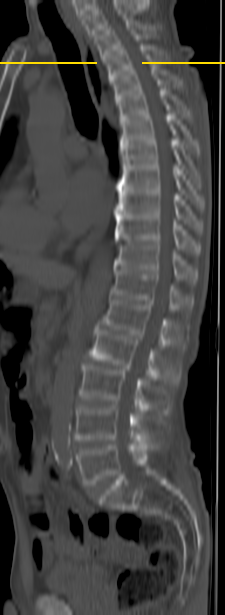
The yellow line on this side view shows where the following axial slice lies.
The slice is at T3.
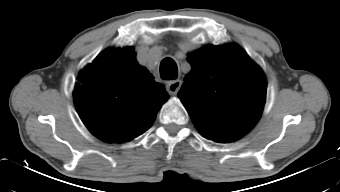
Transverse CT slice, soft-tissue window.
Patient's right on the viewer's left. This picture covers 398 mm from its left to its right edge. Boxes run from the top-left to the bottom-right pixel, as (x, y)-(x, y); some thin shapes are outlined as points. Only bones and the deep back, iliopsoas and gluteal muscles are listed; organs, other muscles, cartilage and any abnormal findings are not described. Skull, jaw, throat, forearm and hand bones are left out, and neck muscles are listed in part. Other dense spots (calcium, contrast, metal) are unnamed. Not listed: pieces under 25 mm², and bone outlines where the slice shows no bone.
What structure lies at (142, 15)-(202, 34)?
Sternum.
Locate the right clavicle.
At (143, 35)-(149, 40).
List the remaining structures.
Right scapula: outline (46, 115) (54, 118) (55, 133) (74, 149) (96, 150) (110, 157) (113, 164) (106, 157) (89, 152) (83, 154) (73, 168) (68, 169) (65, 165) (72, 160) (72, 152) (65, 143) (55, 138) (48, 123) (39, 120) (40, 116)
Right deep back muscles: (141, 142)-(165, 160)
Right 2nd rib: (79, 48)-(100, 66)
Left 3rd rib: (265, 86)-(273, 113)
Left scapula: outline (286, 115) (298, 115) (300, 120) (289, 124) (282, 137) (267, 148) (264, 156) (271, 167) (261, 166) (253, 155) (231, 156) (221, 160) (227, 154) (256, 152) (264, 148) (281, 133)
Left clavicle: (194, 32)-(205, 40)
Right 3rd rib: (65, 75)-(73, 94)
Left deep back muscles: (174, 142)-(199, 161)
Left 2nd rib: (245, 46)-(265, 69)
Part of T4: (143, 128)-(166, 147) and (191, 141)-(201, 150) and (178, 129)-(188, 135)
T3 vertebra: (159, 99)-(187, 124) and (161, 134)-(187, 158)
Right 4th rib: (70, 110)-(89, 138) and (127, 125)-(157, 147)
Left 4th rib: outline (190, 125) (201, 137) (219, 145) (230, 145) (251, 136) (256, 131) (260, 133) (247, 145) (233, 151) (213, 151) (203, 146) (188, 129)